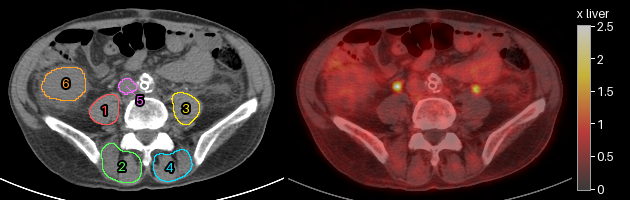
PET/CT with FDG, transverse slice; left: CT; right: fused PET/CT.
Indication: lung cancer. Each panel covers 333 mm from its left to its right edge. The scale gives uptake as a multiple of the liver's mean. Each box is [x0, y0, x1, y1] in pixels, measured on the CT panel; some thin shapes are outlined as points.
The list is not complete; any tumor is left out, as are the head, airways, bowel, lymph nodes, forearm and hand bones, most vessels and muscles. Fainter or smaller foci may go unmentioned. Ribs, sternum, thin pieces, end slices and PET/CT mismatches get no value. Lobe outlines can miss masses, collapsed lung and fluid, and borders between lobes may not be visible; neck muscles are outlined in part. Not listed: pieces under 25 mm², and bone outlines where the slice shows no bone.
Lower abdomen, at the iliac crests.
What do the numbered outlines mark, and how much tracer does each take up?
1: right psoas, mean uptake 0.4 times the liver's
2: right deep back muscles, mean uptake 0.5 times the liver's
3: left psoas, mean uptake 0.4 times the liver's
4: left deep back muscles, mean uptake 0.5 times the liver's
5: inferior vena cava
6: right kidney, mean uptake 0.8 times the liver's
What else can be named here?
Aorta: [143, 79, 148, 86]
Left gluteus medius: [214, 138, 224, 149]
Left ilium: outline 253,99 256,101 254,111 224,129 197,164 194,155 201,136; mean uptake 0.6 times the liver's
Right ilium: outline 46,116 89,138 99,154 97,161 93,162 71,138 50,127 45,120; mean uptake 0.7 times the liver's
Vertebrae (parts of two levels): [125, 98, 167, 128] and [121, 133, 133, 147] and [159, 133, 173, 150] and outline 133,138 145,147 160,138 166,148 152,149 149,153 149,162 144,164 144,153 141,150 132,147 126,148 128,142; mean uptake 0.7 times the liver's
Further areas of uptake in the abdomen or pelvis: [106, 83, 111, 88]; peak over 2.5 x liver, where the scale ends.